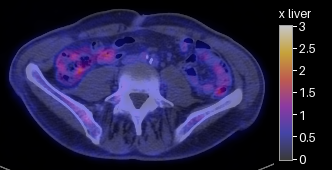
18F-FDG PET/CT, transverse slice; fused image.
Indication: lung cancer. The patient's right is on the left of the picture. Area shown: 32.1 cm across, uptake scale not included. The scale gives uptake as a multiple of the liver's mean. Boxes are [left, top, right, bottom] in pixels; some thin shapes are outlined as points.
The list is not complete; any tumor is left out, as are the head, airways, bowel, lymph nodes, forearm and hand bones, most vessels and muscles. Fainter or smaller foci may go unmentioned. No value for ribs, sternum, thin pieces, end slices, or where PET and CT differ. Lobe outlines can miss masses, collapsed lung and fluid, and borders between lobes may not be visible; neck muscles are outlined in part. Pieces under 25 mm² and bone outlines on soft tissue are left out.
Lower abdomen, at the iliac crests.
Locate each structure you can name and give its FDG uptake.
| Structure | Location | Uptake |
|---|---|---|
| left common iliac artery | [149, 58, 157, 66] | - |
| right common iliac artery | [139, 53, 147, 60] | - |
| left deep back muscles | [140, 119, 171, 153] | mean uptake 0.3 times the liver's |
| right deep back muscles | [102, 115, 132, 151] | mean uptake 0.3 times the liver's |
| left gluteus medius | [200, 121, 211, 128] | - |
| right gluteus medius | outline 33,87 67,109 78,121 80,129 74,128 39,99 | - |
| left psoas | [161, 67, 191, 104] | mean uptake 0.3 times the liver's |
| right iliopsoas | [65, 66, 115, 99] | mean uptake 0.3 times the liver's |
| left ilium | outline 237,89 241,90 241,98 237,104 207,117 182,140 176,140 175,131 192,113 217,103 | mean uptake 0.6 times the liver's |
| right ilium | outline 30,63 38,68 51,86 90,112 101,130 97,144 87,136 79,120 68,108 28,78 26,69 | mean uptake 0.7 times the liver's |
| vertebra | outline 123,76 154,78 159,94 172,104 148,108 141,120 139,134 129,111 124,107 118,110 116,102 105,100 117,91 | mean uptake 0.5 times the liver's |